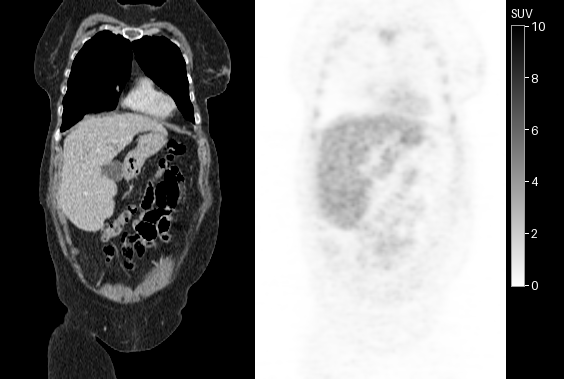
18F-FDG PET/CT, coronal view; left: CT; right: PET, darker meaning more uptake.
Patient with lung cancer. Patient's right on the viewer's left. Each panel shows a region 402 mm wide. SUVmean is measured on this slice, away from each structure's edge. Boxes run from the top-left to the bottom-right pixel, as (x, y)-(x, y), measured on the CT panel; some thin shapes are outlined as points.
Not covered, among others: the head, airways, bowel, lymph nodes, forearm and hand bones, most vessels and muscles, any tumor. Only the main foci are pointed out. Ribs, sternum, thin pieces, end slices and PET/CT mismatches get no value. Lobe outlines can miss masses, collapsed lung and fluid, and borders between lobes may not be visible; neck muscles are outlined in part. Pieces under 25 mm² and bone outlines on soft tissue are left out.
The plane lies in the front part of the trunk.
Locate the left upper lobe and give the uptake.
At (132, 36)-(193, 121); SUVmean about 0.4.
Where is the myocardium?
At (157, 94)-(176, 113).
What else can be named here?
Right ribs: (82, 38)-(88, 42) and (71, 51)-(76, 59) and (65, 69)-(69, 76) and (62, 86)-(65, 93) and (58, 107)-(62, 115) and (54, 129)-(58, 136)
Right upper lobe: (77, 39)-(122, 82); SUVmean about 0.4
Stomach: (124, 131)-(166, 177); SUVmean about 2.3
Gallbladder: (101, 161)-(121, 179); SUVmean about 1.4
Liver: (56, 114)-(166, 230); SUVmean about 2.7
Right ventricle: (122, 77)-(168, 119); SUVmean about 1.5
Sternum: (122, 28)-(142, 38)
Left ribs: (173, 41)-(178, 46) and (183, 54)-(187, 63) and (188, 75)-(190, 83) and (189, 92)-(193, 100) and (194, 114)-(199, 121)
Portal and splenic vein: (111, 139)-(117, 143)
Right middle lobe: (78, 69)-(113, 100); SUVmean about 0.3